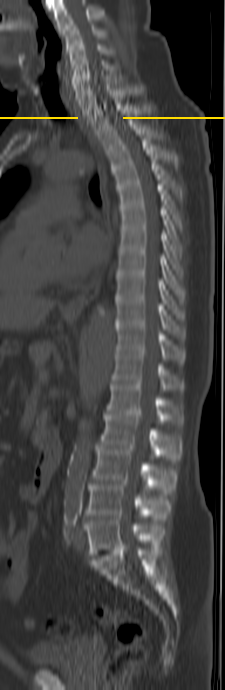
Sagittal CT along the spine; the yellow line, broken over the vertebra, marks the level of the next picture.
The line runs through the body of T1.
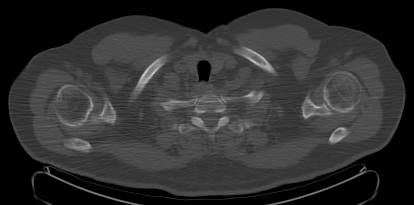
Transverse CT slice, bone window.
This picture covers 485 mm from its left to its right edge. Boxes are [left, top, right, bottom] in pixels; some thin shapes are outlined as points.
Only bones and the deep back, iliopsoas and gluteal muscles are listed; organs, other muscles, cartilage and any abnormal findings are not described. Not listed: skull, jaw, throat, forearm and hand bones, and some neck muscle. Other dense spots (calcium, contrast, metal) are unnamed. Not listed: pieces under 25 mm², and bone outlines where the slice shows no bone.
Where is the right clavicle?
Outline 159,58 164,58 162,64 140,93 134,96 134,90 141,76.
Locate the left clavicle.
Outline 244,47 262,56 272,66 275,73 266,72 239,53.
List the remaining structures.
Right deep back muscles: [181, 131, 206, 153]
Right humerus: [55, 85, 93, 127]
T1 vertebra: [194, 96, 225, 113] and outline 226,119 227,122 215,131 213,139 211,139 201,127 192,122 192,120 202,122 206,127 211,129 215,127 219,121
Left humerus: [322, 72, 360, 114]
Right 2nd rib: [173, 124, 182, 128]
Left 1st rib: [244, 90, 261, 105] and [223, 98, 229, 102]
Part of T2: [178, 124, 193, 133] and [228, 123, 242, 132] and [192, 117, 201, 121] and [219, 117, 227, 120]
Right 1st rib: [160, 99, 182, 110]
Left scapula: [302, 95, 333, 117] and [330, 126, 349, 142]
Right scapula: [87, 97, 116, 124] and [66, 136, 89, 150]
Left 2nd rib: [238, 119, 253, 126]
Left deep back muscles: [217, 129, 240, 152]